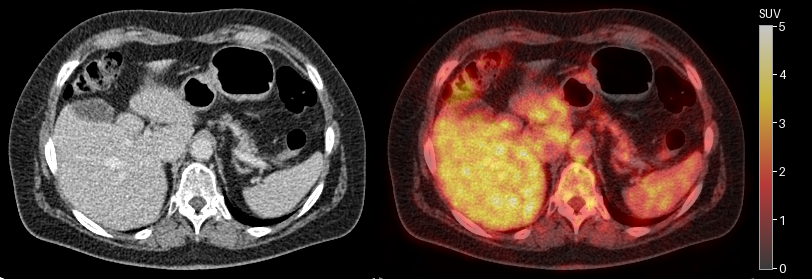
PET/CT with FDG, transverse slice; CT on the left, PET fused with CT on the right.
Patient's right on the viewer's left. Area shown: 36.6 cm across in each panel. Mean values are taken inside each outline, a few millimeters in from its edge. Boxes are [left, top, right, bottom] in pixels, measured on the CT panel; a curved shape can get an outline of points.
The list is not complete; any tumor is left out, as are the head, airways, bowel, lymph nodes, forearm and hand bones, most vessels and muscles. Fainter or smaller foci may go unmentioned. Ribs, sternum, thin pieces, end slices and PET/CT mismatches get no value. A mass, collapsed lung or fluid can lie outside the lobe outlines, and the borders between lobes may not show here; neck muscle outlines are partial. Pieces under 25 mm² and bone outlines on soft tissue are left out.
The slice passes through the abdomen.
| Structure | Location | Uptake |
|---|---|---|
| gallbladder | [73, 98, 113, 122] | SUVmean 1.6 |
| liver | [53, 80, 193, 230] and [147, 60, 170, 71] | SUVmean 3.1 |
| left lower lobe | [227, 201, 275, 225] | - |
| pancreas | outline 224,114 229,114 232,120 249,134 256,149 252,154 239,148 239,138 229,126 222,123 | - |
| spleen | [242, 150, 323, 217] | SUVmean 2.2 |
| stomach | [177, 46, 275, 109] | SUVmean 0.3 |
| aorta | [190, 138, 212, 159] | SUVmean 1.9 |
| inferior vena cava | [157, 141, 184, 160] | SUVmean 1.8 |
| portal and splenic vein | [233, 147, 267, 168] and [144, 129, 150, 134] | - |
| left deep back muscles | [202, 221, 244, 245] | SUVmean 1.2 |
| right deep back muscles | [150, 220, 192, 246] | SUVmean 1.0 |
| vertebrae (parts of two levels) | [176, 164, 221, 220] and [185, 214, 207, 233] | SUVmean 2.7 |
| right ribs | [57, 61, 76, 83] and [45, 138, 55, 169] and [169, 197, 177, 213] and [73, 209, 110, 236] and [134, 231, 150, 237] | - |
| left ribs | [307, 64, 321, 88] and [327, 127, 333, 149] and [299, 183, 323, 214] and [216, 196, 230, 218] and [248, 227, 270, 236] | - |